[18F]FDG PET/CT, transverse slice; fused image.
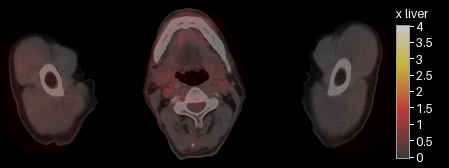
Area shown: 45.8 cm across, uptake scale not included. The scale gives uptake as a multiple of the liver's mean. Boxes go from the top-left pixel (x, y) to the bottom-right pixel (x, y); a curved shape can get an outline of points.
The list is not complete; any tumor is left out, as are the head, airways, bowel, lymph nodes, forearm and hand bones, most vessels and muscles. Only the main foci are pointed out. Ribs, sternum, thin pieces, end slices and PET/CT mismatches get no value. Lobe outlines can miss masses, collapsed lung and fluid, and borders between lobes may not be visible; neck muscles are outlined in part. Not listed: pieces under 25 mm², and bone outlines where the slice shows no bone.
Level of the middle cervical spine.
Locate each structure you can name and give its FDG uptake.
Outlined structures:
- Left humerus: (329, 58) to (350, 94); mean uptake 0.1 times the liver's
- Right humerus: (39, 63) to (62, 95); mean uptake 0.3 times the liver's
- Cervical vertebra: (171, 87) to (217, 126); mean uptake 0.3 times the liver's